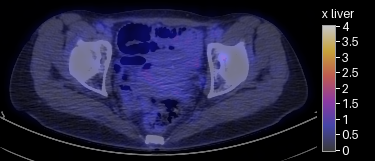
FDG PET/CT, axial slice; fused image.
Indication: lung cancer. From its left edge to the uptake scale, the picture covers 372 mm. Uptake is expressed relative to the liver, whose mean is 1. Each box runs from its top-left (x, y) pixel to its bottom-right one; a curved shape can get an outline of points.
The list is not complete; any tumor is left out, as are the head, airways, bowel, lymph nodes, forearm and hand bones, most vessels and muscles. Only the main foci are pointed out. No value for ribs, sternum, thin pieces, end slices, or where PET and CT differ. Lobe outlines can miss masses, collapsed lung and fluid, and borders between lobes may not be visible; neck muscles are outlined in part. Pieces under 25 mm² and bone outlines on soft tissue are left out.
Pelvis.
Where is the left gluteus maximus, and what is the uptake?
Outline (279, 84) (281, 89) (278, 96) (267, 105) (191, 135) (178, 134) (181, 126) (225, 100); mean uptake 0.3 times the liver's.
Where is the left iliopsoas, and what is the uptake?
At (218, 21) to (252, 44); mean uptake 0.3 times the liver's.
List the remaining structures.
Coccyx or lowest sacrum: (142, 135) to (165, 143)
Right external iliac or femoral vein: (103, 31) to (111, 40)
Left external iliac or femoral vein: (206, 35) to (214, 43)
Right gluteus minimus: outline (57, 40) (59, 41) (61, 55) (74, 81) (62, 75) (53, 63) (52, 58)
Right ilium and acetabulum: (70, 40) to (111, 95); mean uptake 0.4 times the liver's
Left gluteus medius: (255, 36) to (285, 88); mean uptake 0.3 times the liver's
Right gluteus medius: (31, 34) to (57, 86); mean uptake 0.3 times the liver's
Left gluteus minimus: (246, 37) to (266, 82); mean uptake 0.3 times the liver's
Left external iliac or femoral artery: (214, 29) to (221, 36)
Left ilium and acetabulum: (207, 42) to (248, 97); mean uptake 0.5 times the liver's
Right femur: (69, 51) to (91, 73)
Right iliopsoas: (70, 19) to (101, 39); mean uptake 0.4 times the liver's
Left femur: (231, 61) to (239, 67)
Right external iliac or femoral artery: (96, 25) to (103, 31)
Right gluteus maximus: outline (37, 81) (102, 104) (117, 117) (128, 122) (134, 130) (134, 136) (125, 135) (88, 117) (50, 106) (39, 95); mean uptake 0.3 times the liver's